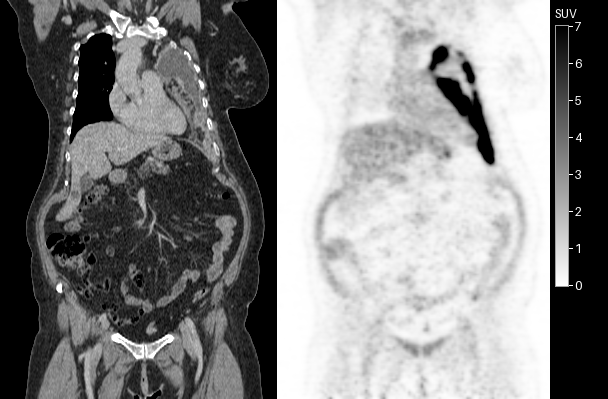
FDG PET/CT, coronal slice; left: CT; right: PET, darker meaning more uptake.
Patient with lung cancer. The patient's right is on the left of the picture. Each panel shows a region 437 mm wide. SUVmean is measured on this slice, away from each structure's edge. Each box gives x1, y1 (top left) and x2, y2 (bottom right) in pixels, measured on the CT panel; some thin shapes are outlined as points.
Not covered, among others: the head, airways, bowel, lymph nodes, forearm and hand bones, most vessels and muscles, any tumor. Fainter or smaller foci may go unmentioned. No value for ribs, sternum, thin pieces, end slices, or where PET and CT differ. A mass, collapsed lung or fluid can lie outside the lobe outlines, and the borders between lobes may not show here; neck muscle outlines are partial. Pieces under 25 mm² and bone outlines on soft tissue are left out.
The plane lies in the middle of the trunk.
[{"structure": "gallbladder", "location": "x1=79 y1=174 x2=92 y2=190", "uptake": "mean SUV 1.5"}, {"structure": "liver", "location": "outline 98,122 119,124 133,133 160,135 168,139 152,145 145,151 136,154 128,162 118,166 110,160 111,168 100,177 91,177 87,171 82,173 78,180 80,199 75,211 64,220 56,220 55,217 63,207 70,190 70,146 72,140 81,127 97,124", "uptake": "mean SUV 2.2"}, {"structure": "lower lobe of the right lung", "location": "x1=70 y1=129 x2=76 y2=141"}, {"structure": "middle lobe of the right lung", "location": "x1=72 y1=82 x2=111 y2=128", "uptake": "mean SUV 0.7"}, {"structure": "upper lobe of the right lung", "location": "x1=77 y1=34 x2=114 y2=85", "uptake": "mean SUV 0.6"}, {"structure": "pancreas", "location": "x1=134 y1=159 x2=153 y2=177 and x1=155 y1=161 x2=168 y2=173 and x1=129 y1=174 x2=137 y2=188", "uptake": "mean SUV 1.1"}, {"structure": "stomach with its contents", "location": "x1=152 y1=140 x2=180 y2=160 and x1=110 y1=169 x2=125 y2=183", "uptake": "mean SUV 2.3"}, {"structure": "heart muscle", "location": "x1=151 y1=97 x2=186 y2=134", "uptake": "mean SUV 2.1"}, {"structure": "right atrium", "location": "x1=108 y1=84 x2=131 y2=125", "uptake": "mean SUV 1.7"}, {"structure": "left ventricle", "location": "x1=166 y1=109 x2=184 y2=132", "uptake": "mean SUV 2.0"}, {"structure": "right ventricle", "location": "x1=128 y1=84 x2=165 y2=134", "uptake": "mean SUV 1.9"}, {"structure": "aorta", "location": "x1=115 y1=45 x2=141 y2=95", "uptake": "mean SUV 1.6"}, {"structure": "left external iliac or femoral artery", "location": "outline 185,317 190,318 194,326 200,345 199,351 197,351 194,347 193,335 185,321"}, {"structure": "right external iliac or femoral artery", "location": "x1=99 y1=313 x2=106 y2=319"}, {"structure": "left external iliac or femoral vein", "location": "x1=179 y1=322 x2=192 y2=347", "uptake": "mean SUV 1.3"}, {"structure": "right external iliac or femoral vein", "location": "x1=101 y1=318 x2=109 y2=329"}, {"structure": "portal or splenic vein", "location": "x1=105 y1=150 x2=111 y2=153"}, {"structure": "pulmonary artery", "location": "x1=140 y1=69 x2=160 y2=85", "uptake": "mean SUV 2.2"}, {"structure": "left iliopsoas muscle", "location": "x1=205 y1=307 x2=217 y2=332"}, {"structure": "right iliopsoas muscle", "location": "x1=68 y1=298 x2=95 y2=346", "uptake": "mean SUV 0.9"}, {"structure": "left pubis", "location": "x1=145 y1=333 x2=172 y2=359", "uptake": "mean SUV 2.6"}, {"structure": "right pubis", "location": "x1=111 y1=333 x2=143 y2=359", "uptake": "mean SUV 2.6"}, {"structure": "right iliac bone", "location": "x1=56 y1=283 x2=61 y2=291"}, {"structure": "left clavicle", "location": "x1=147 y1=17 x2=157 y2=27"}, {"structure": "right clavicle", "location": "x1=110 y1=11 x2=128 y2=31", "uptake": "mean SUV 2.1"}, {"structure": "sternum", "location": "x1=126 y1=24 x2=156 y2=38"}, {"structure": "right ribs", "location": "x1=102 y1=26 x2=111 y2=33 and x1=87 y1=34 x2=92 y2=38 and x1=74 y1=43 x2=78 y2=50 and x1=74 y1=56 x2=78 y2=63 and x1=74 y1=73 x2=78 y2=80 and x1=72 y1=90 x2=76 y2=96 and x1=70 y1=107 x2=74 y2=113 and x1=67 y1=127 x2=70 y2=134 and x1=65 y1=152 x2=68 y2=160"}, {"structure": "left ribs", "location": "x1=162 y1=28 x2=165 y2=35 and x1=171 y1=41 x2=175 y2=48 and x1=185 y1=51 x2=190 y2=59 and x1=194 y1=64 x2=198 y2=72 and x1=199 y1=81 x2=203 y2=89 and x1=202 y1=97 x2=206 y2=106 and x1=207 y1=118 x2=210 y2=128 and x1=213 y1=142 x2=218 y2=153"}]
Increased uptake in the chest, left of the midline covers x1=156 y1=51 x2=217 y2=164 (peak above the display maximum of SUV 7). There is a focus of increased uptake in the chest, left of the midline, next to the pulmonary artery (peak above the display maximum of SUV 7), at x1=151 y1=45 x2=173 y2=72.